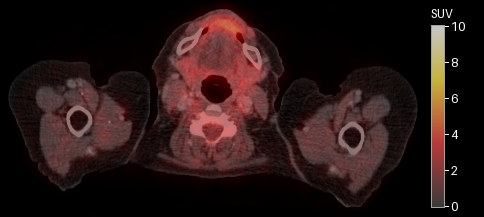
FDG PET/CT, transverse slice; PET fused with CT.
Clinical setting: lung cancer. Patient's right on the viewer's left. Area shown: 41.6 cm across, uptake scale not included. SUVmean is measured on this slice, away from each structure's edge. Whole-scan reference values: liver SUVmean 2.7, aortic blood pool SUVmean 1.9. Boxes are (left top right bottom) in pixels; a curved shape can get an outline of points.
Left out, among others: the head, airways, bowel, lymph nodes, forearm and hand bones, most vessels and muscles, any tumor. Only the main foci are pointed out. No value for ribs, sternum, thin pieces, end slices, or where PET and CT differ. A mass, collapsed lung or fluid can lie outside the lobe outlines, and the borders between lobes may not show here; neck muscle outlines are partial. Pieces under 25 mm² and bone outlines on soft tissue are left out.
Level of the middle cervical spine.
Left humerus, (339 121 363 155), SUVmean 0.6. Right humerus, (67 105 91 137), SUVmean 0.8. Cervical vertebrae (parts of two levels): (207 104 220 110) and (190 113 235 137).
A focus of increased uptake lies at the level of the middle of the neck, over 4 cm in front of the spine, at (208 19 239 35); peak SUV 4.6 in this picture.